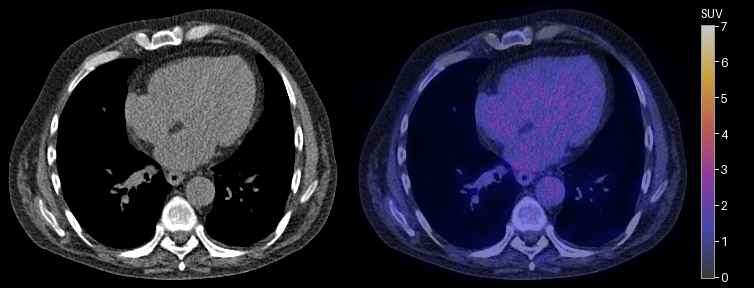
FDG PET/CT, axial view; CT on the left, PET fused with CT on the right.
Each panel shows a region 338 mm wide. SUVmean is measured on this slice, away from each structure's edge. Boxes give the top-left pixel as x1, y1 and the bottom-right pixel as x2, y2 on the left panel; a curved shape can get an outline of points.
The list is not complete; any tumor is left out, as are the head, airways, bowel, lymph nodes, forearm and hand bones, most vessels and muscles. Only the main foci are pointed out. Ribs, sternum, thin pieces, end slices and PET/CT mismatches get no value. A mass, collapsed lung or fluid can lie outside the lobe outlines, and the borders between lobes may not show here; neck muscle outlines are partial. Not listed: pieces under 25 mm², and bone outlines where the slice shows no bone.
The slice passes through the chest.
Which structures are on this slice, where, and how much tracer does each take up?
Left lower lobe, x1=206 y1=142 x2=293 y2=246, SUVmean 0.6. Right lower lobe x1=57 y1=145 x2=171 y2=248: SUVmean 0.5. Right middle lobe x1=57 y1=59 x2=137 y2=154: SUVmean 0.4. Left upper lobe x1=237 y1=55 x2=293 y2=152: SUVmean 0.4. The myocardium is at outline 226,56 236,56 251,68 256,81 256,104 245,132 234,143 221,146 218,142 237,126 246,106 246,78 239,67 229,64 220,69 205,97 183,118 181,108 204,73, SUVmean 1.4. Left atrium x1=155 y1=125 x2=216 y2=169: SUVmean 1.7. Right atrium x1=123 y1=90 x2=177 y2=143: SUVmean 1.7. Left ventricle, x1=183 y1=65 x2=246 y2=141, SUVmean 1.7. The right ventricle is at x1=149 y1=55 x2=220 y2=112, SUVmean 1.5. Aorta x1=186 y1=176 x2=214 y2=206: SUVmean 1.7. Left deep back muscles, x1=187 y1=252 x2=225 y2=268, SUVmean 0.9. Right deep back muscles x1=144 y1=252 x2=176 y2=268: SUVmean 0.8. Left scapula: x1=302 y1=191 x2=310 y2=200. Right scapula at x1=40 y1=203 x2=63 y2=235. Sternum at x1=147 y1=29 x2=182 y2=48. The vertebrae (parts of three levels) are at x1=161 y1=202 x2=196 y2=231 and x1=187 y1=236 x2=197 y2=244 and x1=161 y1=238 x2=173 y2=243 and x1=161 y1=244 x2=196 y2=257 and x1=180 y1=261 x2=183 y2=269. Right ribs: x1=67 y1=72 x2=86 y2=94 and x1=50 y1=115 x2=57 y2=134 and x1=47 y1=147 x2=54 y2=164 and x1=52 y1=175 x2=59 y2=194 and x1=67 y1=212 x2=91 y2=246 and outline 157,227 160,228 162,236 148,253 138,256 123,254 133,252 149,243 155,237. The left ribs are at x1=283 y1=76 x2=294 y2=106 and x1=295 y1=127 x2=302 y2=151 and x1=292 y1=172 x2=299 y2=194 and x1=268 y1=213 x2=288 y2=246 and outline 201,227 204,236 211,243 223,249 239,251 240,254 214,255 198,238 197,233.